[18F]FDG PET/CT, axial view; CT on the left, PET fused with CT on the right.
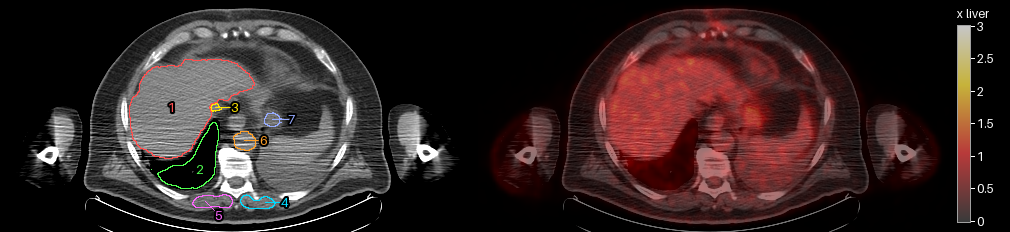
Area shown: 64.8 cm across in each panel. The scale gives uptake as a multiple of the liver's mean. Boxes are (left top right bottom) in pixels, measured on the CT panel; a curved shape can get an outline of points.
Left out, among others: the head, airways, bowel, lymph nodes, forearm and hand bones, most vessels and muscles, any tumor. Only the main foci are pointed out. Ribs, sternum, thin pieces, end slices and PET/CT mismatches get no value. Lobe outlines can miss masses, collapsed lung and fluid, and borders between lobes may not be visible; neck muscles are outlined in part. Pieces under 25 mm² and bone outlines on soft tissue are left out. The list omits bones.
Level of the lung bases and upper abdomen.
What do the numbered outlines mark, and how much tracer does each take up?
1: liver, here 0.9 times the whole liver's mean
2: right lower lobe, mean uptake 0.4 times the liver's
3: inferior vena cava
4: left deep back muscles, mean uptake 0.3 times the liver's
5: right deep back muscles, mean uptake 0.3 times the liver's
6: aorta, mean uptake 0.7 times the liver's
7: stomach
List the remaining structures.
Spleen: (274 110 333 164); mean uptake 0.8 times the liver's